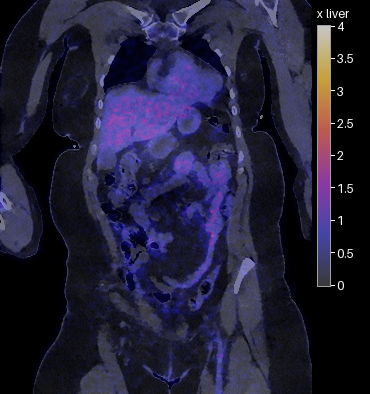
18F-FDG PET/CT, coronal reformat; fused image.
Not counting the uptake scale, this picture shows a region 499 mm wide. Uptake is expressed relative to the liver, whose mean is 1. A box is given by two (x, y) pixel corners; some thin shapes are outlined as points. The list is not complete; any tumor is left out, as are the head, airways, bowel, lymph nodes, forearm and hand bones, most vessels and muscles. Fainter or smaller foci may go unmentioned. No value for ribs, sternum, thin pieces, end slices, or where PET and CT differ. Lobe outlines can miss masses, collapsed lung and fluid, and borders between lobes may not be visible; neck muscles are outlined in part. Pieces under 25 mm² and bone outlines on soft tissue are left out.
The plane lies in the front part of the trunk.
Gallbladder, (102, 154)-(116, 168), mean uptake 0.4 times the liver's. The liver is at (96, 84)-(190, 168), here 1.0 times the whole liver's mean. Right middle lobe (103, 61)-(145, 89): mean uptake 0.2 times the liver's. Left upper lobe, outline (199, 38) (200, 40) (205, 40) (209, 49) (218, 56) (225, 73) (211, 64) (209, 60) (200, 57) (182, 45) (184, 41), mean uptake 0.2 times the liver's. The right upper lobe is at (112, 39)-(154, 64), mean uptake 0.2 times the liver's. Pancreas: (174, 140)-(179, 147). Stomach, (145, 133)-(174, 158) and (178, 105)-(200, 132), mean uptake 0.6 times the liver's. The myocardium is at (196, 70)-(221, 92). Right atrium: (148, 68)-(153, 78). Left ventricle at (210, 80)-(213, 83). Right ventricle (159, 53)-(210, 99): mean uptake 0.8 times the liver's. Left gluteus medius (247, 279)-(257, 313): mean uptake 0.2 times the liver's. Left gluteus minimus at (239, 281)-(248, 292). The left iliopsoas is at (220, 273)-(235, 332), mean uptake 0.2 times the liver's. The left ilium is at outline (246, 256) (254, 261) (254, 264) (242, 275) (237, 292) (235, 293) (234, 284) (238, 277) (240, 266), mean uptake 0.5 times the liver's. Left clavicle (173, 0)-(209, 24): mean uptake 0.3 times the liver's. The right clavicle is at (126, 5)-(151, 25), mean uptake 0.3 times the liver's. Left humerus (255, 0)-(277, 27): mean uptake 0.4 times the liver's. The sternum is at (146, 21)-(178, 40). Right ribs at (108, 55)-(114, 63) and (100, 75)-(104, 85) and (98, 100)-(102, 108) and (96, 118)-(99, 128). The left ribs are at (214, 49)-(220, 57) and (225, 68)-(229, 75) and (230, 90)-(234, 98) and (232, 106)-(236, 114) and (235, 128)-(239, 137) and (238, 151)-(242, 162).